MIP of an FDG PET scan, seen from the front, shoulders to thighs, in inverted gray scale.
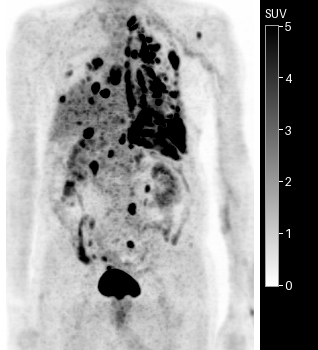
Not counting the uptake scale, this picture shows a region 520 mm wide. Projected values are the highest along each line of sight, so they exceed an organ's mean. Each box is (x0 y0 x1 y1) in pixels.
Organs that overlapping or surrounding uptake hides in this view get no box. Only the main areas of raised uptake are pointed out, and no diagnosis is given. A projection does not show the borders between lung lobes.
| Structure | Location | Uptake |
|---|---|---|
| liver | (50 81 131 143) | projected value about SUV 2.8 |
| right kidney | (64 130 97 186) | peak above SUV 5, the top of the scale |
| left adrenal gland | (132 148 145 173) | projected value about SUV 2.8 |
| left kidney | (145 161 180 210) | peak above SUV 5, the top of the scale |
Increased uptake at the levels from the chest down to the abdomen, left of the midline covers (122 35 186 161) (peak above SUV 5, the top of the scale). Focal uptake over the spine, at (99 88 110 98): peak above SUV 5, the top of the scale. Focal uptake in the chest, near the midline, at (108 64 124 80): peak above SUV 5, the top of the scale. There is a focus of increased uptake in the chest, right of the midline (peak above SUV 5, the top of the scale), at (90 80 100 95). Focal uptake over the spine, at (126 202 135 215): peak above SUV 5, the top of the scale. A focus of increased uptake lies in the right lung field, in or next to the right upper lobe, at (86 56 103 72); peak above SUV 5, the top of the scale.
Further increased uptake at (77 242 89 263) and (64 181 74 195) (brightest of these: peak above SUV 5, the top of the scale) lies outside the named organs, though on this projection it may overlap them. There is also increased uptake at (97 268 140 300), (82 128 93 139), (118 133 125 144) and (87 96 94 104) on this projection (brightest of these: peak above SUV 5, the top of the scale).